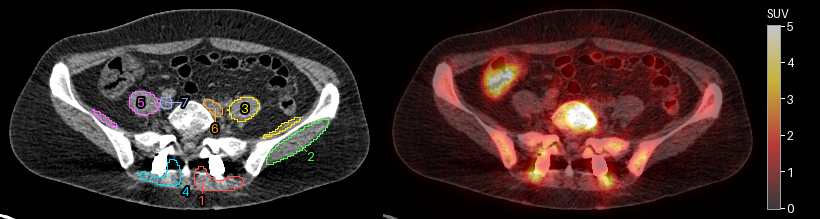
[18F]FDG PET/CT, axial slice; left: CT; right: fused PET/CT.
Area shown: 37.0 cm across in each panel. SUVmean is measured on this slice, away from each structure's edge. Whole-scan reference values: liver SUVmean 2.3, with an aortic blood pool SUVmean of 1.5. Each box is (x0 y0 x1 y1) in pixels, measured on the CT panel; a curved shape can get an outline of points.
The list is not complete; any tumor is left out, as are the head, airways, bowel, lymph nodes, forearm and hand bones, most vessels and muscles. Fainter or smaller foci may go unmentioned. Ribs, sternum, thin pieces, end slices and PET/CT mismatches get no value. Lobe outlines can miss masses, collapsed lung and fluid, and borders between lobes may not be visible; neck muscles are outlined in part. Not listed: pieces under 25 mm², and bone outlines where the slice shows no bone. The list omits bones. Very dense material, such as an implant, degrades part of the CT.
Pelvis.
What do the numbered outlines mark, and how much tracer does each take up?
1: left deep back muscles, SUVmean 1.7
2: left gluteus medius, SUVmean 0.6
3: left psoas and iliacus, SUVmean 0.6
4: right deep back muscles, SUVmean 1.2
5: right psoas and iliacus, SUVmean 0.7
6: left iliac vein
7: right iliac vein
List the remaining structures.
Left iliac artery: (221 100 231 107)
Right iliac artery: (161 89 174 96)
Right gluteus medius: outline 55,100 86,115 113,145 114,155 109,155 85,134 67,124 55,110; SUVmean 0.6
A focus of increased uptake lies in the spine, at (183 104 212 128); peak above SUV 5, the top of the scale.
There is increased uptake outside the named organs at (105 69 129 91) (peak above SUV 5, the top of the scale).